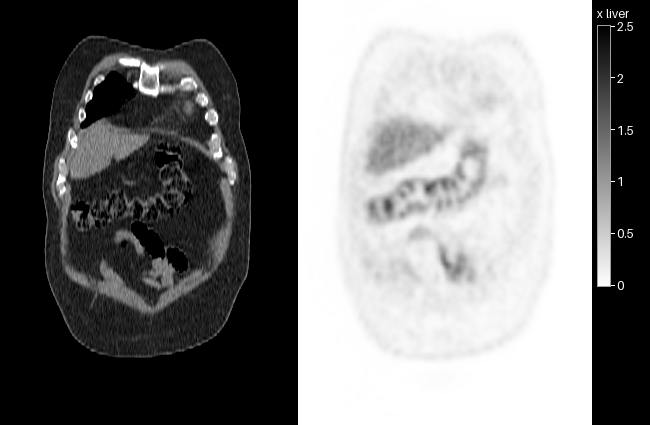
PET/CT with FDG, coronal reformat; CT on the left, PET in inverted gray scale on the right.
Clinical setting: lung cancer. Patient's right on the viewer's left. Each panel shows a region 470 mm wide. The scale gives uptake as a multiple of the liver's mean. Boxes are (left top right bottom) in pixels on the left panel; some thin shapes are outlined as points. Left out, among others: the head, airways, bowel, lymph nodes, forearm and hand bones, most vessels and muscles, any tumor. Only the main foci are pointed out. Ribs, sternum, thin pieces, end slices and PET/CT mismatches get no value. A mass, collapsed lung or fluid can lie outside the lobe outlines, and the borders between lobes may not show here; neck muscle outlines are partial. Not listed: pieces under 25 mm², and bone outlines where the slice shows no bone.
The plane lies in the front part of the trunk.
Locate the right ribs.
At (94 78 102 83) and (86 91 91 102) and (79 109 85 121) and (68 131 76 143).
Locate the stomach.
At (129 162 133 168).
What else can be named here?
Liver: (70 119 147 177); mean uptake on this slice 0.9 times the whole liver's mean
Right upper lobe: (95 72 126 90)
Sternum: (138 62 158 96)
Right middle lobe: (82 84 132 124); mean uptake 0.2 times the liver's